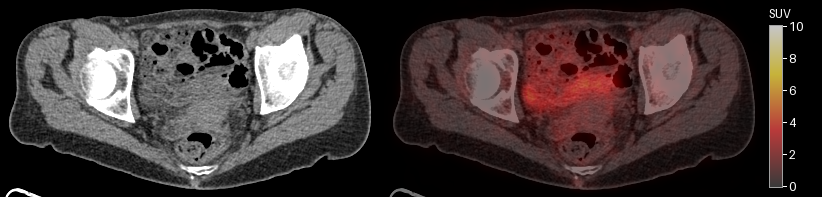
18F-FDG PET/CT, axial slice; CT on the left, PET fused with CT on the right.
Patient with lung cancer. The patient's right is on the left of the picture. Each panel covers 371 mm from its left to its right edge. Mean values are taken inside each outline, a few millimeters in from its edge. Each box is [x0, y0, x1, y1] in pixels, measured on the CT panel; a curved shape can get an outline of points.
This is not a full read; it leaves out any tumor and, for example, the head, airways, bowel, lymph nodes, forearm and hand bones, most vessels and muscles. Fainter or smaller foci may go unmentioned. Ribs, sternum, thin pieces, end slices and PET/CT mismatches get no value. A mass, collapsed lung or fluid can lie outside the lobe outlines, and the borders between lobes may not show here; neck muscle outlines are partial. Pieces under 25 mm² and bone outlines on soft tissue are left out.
Pelvic level.
[{"structure": "bladder", "location": "[139, 78, 159, 105] and [181, 90, 201, 99]", "uptake": "SUV up to 4.2 here"}, {"structure": "left external iliac or femoral artery", "location": "[251, 30, 258, 37]"}, {"structure": "right external iliac or femoral artery", "location": "[120, 32, 129, 39]"}, {"structure": "left external iliac or femoral vein", "location": "[247, 35, 255, 48]"}, {"structure": "right external iliac or femoral vein", "location": "[128, 38, 138, 49]"}, {"structure": "left gluteus maximus", "location": "outline 347,92 343,111 330,125 282,143 247,162 228,163 231,155 271,127", "uptake": "mean SUV 0.6"}, {"structure": "right gluteus maximus", "location": "outline 42,98 69,101 86,114 142,143 159,147 172,158 173,168 165,168 115,143 53,125 43,114", "uptake": "mean SUV 0.5"}, {"structure": "left gluteus medius", "location": "[313, 35, 350, 105]", "uptake": "mean SUV 0.6"}, {"structure": "right gluteus medius", "location": "[25, 38, 56, 97]", "uptake": "mean SUV 0.6"}, {"structure": "left gluteus minimus", "location": "[300, 34, 332, 99]", "uptake": "mean SUV 0.6"}, {"structure": "right gluteus minimus", "location": "[50, 41, 78, 94]", "uptake": "mean SUV 0.7"}, {"structure": "left iliopsoas muscle", "location": "[259, 15, 307, 43]", "uptake": "mean SUV 0.8"}, {"structure": "right iliopsoas muscle", "location": "[77, 21, 124, 48]", "uptake": "mean SUV 0.6"}, {"structure": "left iliac bone and acetabulum", "location": "[254, 34, 307, 114]", "uptake": "mean SUV 0.9"}, {"structure": "right iliac bone and acetabulum", "location": "[88, 49, 133, 122]", "uptake": "mean SUV 0.9"}, {"structure": "coccyx or lowest sacrum", "location": "[187, 166, 212, 174]"}, {"structure": "right femur", "location": "[82, 58, 117, 99]", "uptake": "mean SUV 0.4"}]